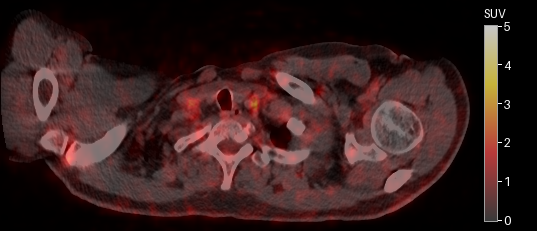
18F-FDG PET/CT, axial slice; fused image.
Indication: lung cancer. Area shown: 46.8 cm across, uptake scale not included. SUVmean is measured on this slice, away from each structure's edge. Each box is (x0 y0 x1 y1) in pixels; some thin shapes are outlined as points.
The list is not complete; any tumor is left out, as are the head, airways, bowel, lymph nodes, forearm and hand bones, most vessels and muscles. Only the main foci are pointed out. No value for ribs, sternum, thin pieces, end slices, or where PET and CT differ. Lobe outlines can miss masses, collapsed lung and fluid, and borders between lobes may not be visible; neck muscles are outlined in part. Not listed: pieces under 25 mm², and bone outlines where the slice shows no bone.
The slice passes through the thoracic inlet.
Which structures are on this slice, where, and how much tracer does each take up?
[{"structure": "left upper lobe", "location": "(272 126 288 145)"}, {"structure": "left thyroid lobe", "location": "(227 83 249 102)", "uptake": "SUVmean 0.6"}, {"structure": "right thyroid lobe", "location": "(204 83 226 102)"}, {"structure": "left deep back muscles", "location": "(235 161 268 191)", "uptake": "SUVmean 0.5"}, {"structure": "right deep back muscles", "location": "(188 158 220 187)", "uptake": "SUVmean 0.5"}, {"structure": "left clavicle", "location": "(274 71 313 103)", "uptake": "SUVmean 0.4"}, {"structure": "right clavicle", "location": "(66 120 128 168)", "uptake": "SUVmean 0.8"}, {"structure": "left humerus", "location": "(371 101 422 154)", "uptake": "SUVmean 0.3"}, {"structure": "right humerus", "location": "(33 68 58 124)", "uptake": "SUVmean 0.5"}, {"structure": "left scapula", "location": "(345 135 391 163) and (384 170 411 192)", "uptake": "SUVmean 0.6"}, {"structure": "right scapula", "location": "(40 129 67 154)", "uptake": "SUVmean 0.8"}, {"structure": "vertebrae (parts of two levels)", "location": "outline 228,120 239,123 247,137 240,142 226,137 218,140 216,147 224,155 234,155 241,148 251,148 251,151 234,168 230,187 221,188 224,171 220,161 213,154 192,151 192,148 207,140 217,123 and (252 152 268 167)", "uptake": "SUVmean 0.9"}, {"structure": "right rib", "location": "(175 125 210 151)"}, {"structure": "left ribs", "location": "(287 119 303 134) and (247 123 253 131) and (263 146 307 162)"}]